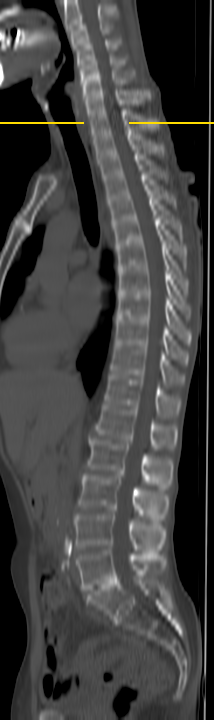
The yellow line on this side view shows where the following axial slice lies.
Level: T1.
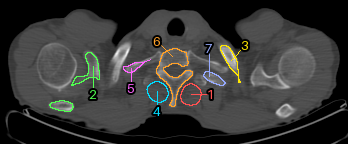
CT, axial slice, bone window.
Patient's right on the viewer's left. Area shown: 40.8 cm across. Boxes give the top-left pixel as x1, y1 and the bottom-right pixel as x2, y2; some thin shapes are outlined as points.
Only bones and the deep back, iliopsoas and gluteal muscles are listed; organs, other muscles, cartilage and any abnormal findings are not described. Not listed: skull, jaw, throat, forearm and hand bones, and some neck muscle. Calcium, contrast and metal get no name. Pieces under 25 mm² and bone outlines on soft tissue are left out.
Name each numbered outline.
1: left deep back muscles
2: right scapula
3: left clavicle
4: right deep back muscles
5: right 1st rib
6: T1 vertebra
7: left 2nd rib
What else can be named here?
Part of T2: x1=195 y1=75 x2=205 y2=85 and x1=144 y1=78 x2=151 y2=84
Left 1st rib: x1=209 y1=61 x2=230 y2=71
Right clavicle: x1=109 y1=43 x2=129 y2=85
Left humerus: x1=278 y1=46 x2=315 y2=87
Right humerus: x1=37 y1=43 x2=77 y2=91
Left scapula: x1=251 y1=66 x2=291 y2=89 and x1=276 y1=103 x2=295 y2=117